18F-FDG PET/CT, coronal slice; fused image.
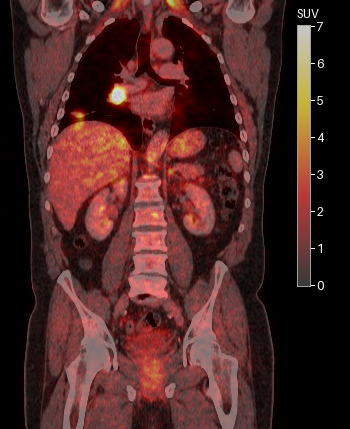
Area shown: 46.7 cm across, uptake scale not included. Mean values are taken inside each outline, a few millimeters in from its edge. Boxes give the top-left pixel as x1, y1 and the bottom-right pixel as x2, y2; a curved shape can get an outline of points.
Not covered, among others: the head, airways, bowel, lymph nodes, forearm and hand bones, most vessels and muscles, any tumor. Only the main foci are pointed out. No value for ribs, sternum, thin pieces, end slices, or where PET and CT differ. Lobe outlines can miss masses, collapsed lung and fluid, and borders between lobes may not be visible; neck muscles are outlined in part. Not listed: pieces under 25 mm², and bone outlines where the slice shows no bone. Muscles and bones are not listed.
The plane lies in the middle of the trunk.
| Structure | Location | Uptake |
|---|---|---|
| left adrenal | x1=167 y1=167 x2=176 y2=179 | - |
| right adrenal | x1=119 y1=159 x2=129 y2=173 | - |
| bladder | x1=130 y1=333 x2=162 y2=353 | SUV up to 3.0 here |
| left kidney | x1=182 y1=185 x2=214 y2=235 | mean SUV 1.9 |
| right kidney | x1=85 y1=187 x2=112 y2=241 and x1=113 y1=178 x2=127 y2=198 | mean SUV 2.2 |
| liver | x1=48 y1=122 x2=129 y2=229 | mean SUV 2.5 outside the focus |
| lower lobe of the left lung | x1=170 y1=86 x2=239 y2=138 | mean SUV 0.5 |
| lower lobe of the right lung | outline 69,97 100,99 108,103 113,109 119,109 120,111 124,111 124,107 126,107 129,113 137,116 140,122 140,145 138,149 134,149 130,145 130,142 121,132 120,126 110,125 106,121 96,121 95,119 88,119 87,121 85,119 86,112 81,108 74,108 70,112 70,123 59,130 59,124 65,113 | mean SUV 0.6 |
| middle lobe of the right lung | x1=83 y1=92 x2=108 y2=100 | - |
| upper lobe of the left lung | x1=163 y1=17 x2=225 y2=98 and x1=177 y1=88 x2=180 y2=95 | mean SUV 0.5 |
| upper lobe of the right lung | x1=69 y1=19 x2=138 y2=96 | mean SUV 0.5 |
| pancreas | x1=176 y1=163 x2=204 y2=177 | mean SUV 2.2 |
| spleen | x1=228 y1=150 x2=242 y2=171 | - |
| stomach with its contents | x1=168 y1=129 x2=205 y2=158 | mean SUV 2.8; in or next to it: SUV up to 4.4 here |
| left atrium | x1=134 y1=92 x2=164 y2=113 | mean SUV 1.8 |
| aorta | x1=146 y1=129 x2=167 y2=168 and x1=152 y1=39 x2=173 y2=57 | mean SUV 2.0 |
| left iliac vein | x1=163 y1=298 x2=182 y2=325 | mean SUV 1.6 |
| right iliac vein | x1=114 y1=294 x2=127 y2=316 | mean SUV 1.6 |
| portal or splenic vein | x1=173 y1=165 x2=178 y2=169 | - |
| pulmonary artery | x1=118 y1=75 x2=143 y2=93 and x1=160 y1=66 x2=183 y2=80 | mean SUV 1.8 |
Focal uptake in the chest, right of the midline, next to the pulmonary artery and the upper lobe of the right lung, at x1=109 y1=84 x2=126 y2=104: peak above the display maximum of SUV 7. Focal uptake in the lower neck, left of the midline, at x1=166 y1=0 x2=179 y2=8: SUV up to 6.3 here. Focal uptake at the edge of the liver, at x1=74 y1=112 x2=81 y2=128: SUV up to 4.6 here. A focus of increased uptake lies in the lower neck, right of the midline, at x1=115 y1=0 x2=120 y2=6; SUV up to 4.1 here.